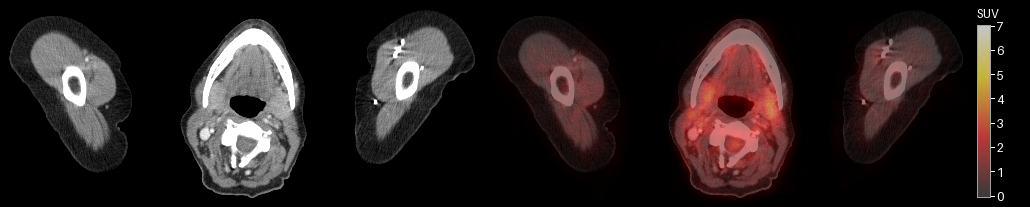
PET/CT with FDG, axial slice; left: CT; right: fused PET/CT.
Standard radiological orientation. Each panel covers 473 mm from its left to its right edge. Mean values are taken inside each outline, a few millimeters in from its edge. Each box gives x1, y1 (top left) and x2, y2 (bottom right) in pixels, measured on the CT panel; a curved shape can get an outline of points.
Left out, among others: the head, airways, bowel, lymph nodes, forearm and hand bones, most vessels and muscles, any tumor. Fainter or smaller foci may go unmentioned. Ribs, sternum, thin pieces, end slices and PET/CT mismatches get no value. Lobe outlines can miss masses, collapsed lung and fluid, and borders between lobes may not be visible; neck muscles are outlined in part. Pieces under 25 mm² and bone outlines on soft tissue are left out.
Level of the upper cervical spine.
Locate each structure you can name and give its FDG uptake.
Outlined structures:
- Left humerus: x1=396 y1=60 x2=421 y2=100; SUVmean 0.8
- Right humerus: x1=62 y1=65 x2=85 y2=106; SUVmean 0.9
- Cervical vertebrae (parts of two levels): x1=222 y1=121 x2=271 y2=150 and x1=239 y1=147 x2=265 y2=166 and x1=232 y1=150 x2=235 y2=167; SUVmean 2.0